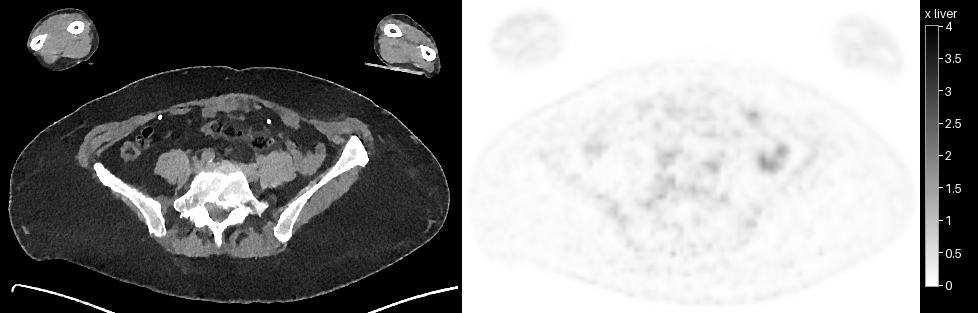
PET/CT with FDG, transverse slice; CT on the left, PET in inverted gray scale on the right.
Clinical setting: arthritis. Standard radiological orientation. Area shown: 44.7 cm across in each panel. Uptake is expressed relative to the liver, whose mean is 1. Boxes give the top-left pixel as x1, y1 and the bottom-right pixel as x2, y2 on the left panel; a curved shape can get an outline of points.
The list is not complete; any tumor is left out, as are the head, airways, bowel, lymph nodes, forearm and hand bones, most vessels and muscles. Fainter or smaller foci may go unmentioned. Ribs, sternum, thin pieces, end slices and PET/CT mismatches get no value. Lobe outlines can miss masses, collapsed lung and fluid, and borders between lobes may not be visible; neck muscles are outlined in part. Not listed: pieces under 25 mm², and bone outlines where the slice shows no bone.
Lower abdomen, at the iliac crests.
[{"structure": "right iliac artery", "location": "x1=201 y1=148 x2=214 y2=159"}, {"structure": "left iliac vein", "location": "x1=237 y1=163 x2=257 y2=180"}, {"structure": "right iliac vein", "location": "x1=194 y1=160 x2=205 y2=168"}, {"structure": "left deep back muscles", "location": "x1=226 y1=226 x2=276 y2=256", "uptake": "mean uptake 0.2 times the liver's"}, {"structure": "right deep back muscles", "location": "x1=167 y1=223 x2=213 y2=254", "uptake": "mean uptake 0.1 times the liver's"}, {"structure": "left gluteus medius", "location": "outline 351,169 357,174 354,184 333,204 298,227 298,217 307,201 327,183", "uptake": "mean uptake 0.2 times the liver's"}, {"structure": "right gluteus medius", "location": "x1=123 y1=198 x2=137 y2=211"}, {"structure": "left psoas", "location": "x1=258 y1=152 x2=293 y2=185", "uptake": "mean uptake 0.2 times the liver's"}, {"structure": "right psoas", "location": "x1=157 y1=151 x2=189 y2=182", "uptake": "mean uptake 0.2 times the liver's"}, {"structure": "left ilium", "location": "outline 354,133 366,144 369,161 351,167 314,192 293,220 290,238 286,244 281,244 274,236 281,214 336,164 348,137", "uptake": "mean uptake 0.4 times the liver's"}, {"structure": "right ilium", "location": "outline 93,159 100,160 110,173 142,196 160,203 168,235 155,238 150,233 149,223 139,206 128,195 96,178", "uptake": "mean uptake 0.4 times the liver's"}, {"structure": "vertebra", "location": "x1=173 y1=170 x2=261 y2=245", "uptake": "mean uptake 0.5 times the liver's"}]